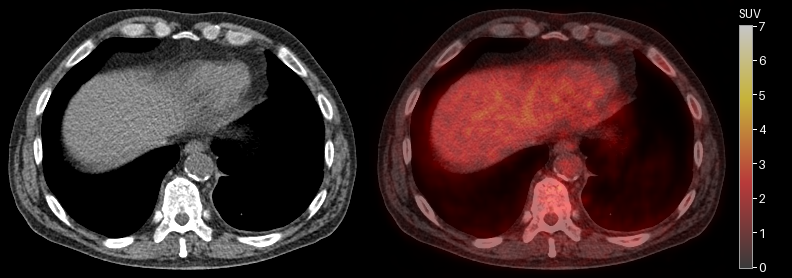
FDG PET/CT, axial slice; CT on the left, PET fused with CT on the right.
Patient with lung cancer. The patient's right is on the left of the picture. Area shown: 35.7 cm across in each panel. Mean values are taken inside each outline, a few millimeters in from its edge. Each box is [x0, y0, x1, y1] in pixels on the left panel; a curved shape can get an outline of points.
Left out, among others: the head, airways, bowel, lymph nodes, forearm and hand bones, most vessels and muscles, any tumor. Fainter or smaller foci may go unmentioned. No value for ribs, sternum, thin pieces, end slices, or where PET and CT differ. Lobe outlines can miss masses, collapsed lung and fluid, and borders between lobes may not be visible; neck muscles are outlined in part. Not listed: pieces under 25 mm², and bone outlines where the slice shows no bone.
Lower chest and upper abdomen.
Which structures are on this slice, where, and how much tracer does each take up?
On this slice:
- Liver: [62, 69, 227, 171]; SUVmean 2.4
- Left lower lobe: [212, 95, 324, 230]; SUVmean 0.5
- Right lower lobe: outline 63,90 71,91 57,115 57,152 62,162 78,175 110,175 157,150 178,147 178,160 162,176 153,208 144,222 128,234 109,237 77,222 46,182 43,113 52,93; SUVmean 0.6
- Right middle lobe: outline 112,38 151,38 156,39 156,43 145,49 112,49 101,65 76,86 54,91 80,61 102,42; SUVmean 0.3
- Left upper lobe: [268, 53, 310, 95]; SUVmean 0.2
- Myocardium: [220, 64, 250, 102]
- Right ventricle: [183, 61, 228, 92]; SUVmean 1.8
- Aorta: [183, 153, 213, 178]; SUVmean 1.9
- Inferior vena cava: [143, 132, 167, 148]; SUVmean 1.8
- Left deep back muscles: [188, 235, 239, 255]; SUVmean 1.0
- Right deep back muscles: [132, 235, 178, 255]; SUVmean 0.9
- Sternum: [177, 32, 194, 37]
- Vertebrae (parts of two levels): [154, 178, 211, 242] and [180, 238, 185, 255]; SUVmean 2.2
- Right ribs: [68, 41, 93, 65] and [37, 89, 50, 112] and [34, 136, 41, 163] and [46, 195, 68, 223] and [156, 212, 161, 220] and [103, 238, 131, 246]
- Left ribs: [278, 48, 305, 74] and [317, 93, 331, 117] and [326, 141, 333, 165] and [311, 190, 325, 215] and [240, 233, 281, 245]